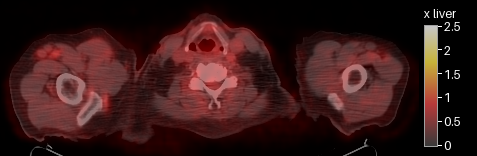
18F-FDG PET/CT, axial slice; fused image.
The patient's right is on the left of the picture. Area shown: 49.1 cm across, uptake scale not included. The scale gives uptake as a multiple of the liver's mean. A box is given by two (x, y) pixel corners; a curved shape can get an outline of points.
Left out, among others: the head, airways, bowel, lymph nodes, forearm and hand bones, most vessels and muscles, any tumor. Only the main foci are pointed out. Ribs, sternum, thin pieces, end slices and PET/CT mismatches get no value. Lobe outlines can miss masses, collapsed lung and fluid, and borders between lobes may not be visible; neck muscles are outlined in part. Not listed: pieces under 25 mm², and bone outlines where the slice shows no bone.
Middle of the neck.
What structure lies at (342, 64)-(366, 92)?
Left humerus, about 0.3 x liver.
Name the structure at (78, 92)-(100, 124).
Right scapula, about 0.4 x liver.
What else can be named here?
Right humerus: (56, 73)-(84, 104); about 0.3 x liver
Left scapula: (331, 94)-(342, 107)
Cervical vertebrae (parts of two levels): (201, 63)-(219, 79) and (197, 69)-(212, 80) and (214, 69)-(225, 80) and outline (233, 76) (236, 78) (236, 84) (234, 86) (225, 86) (215, 96) (204, 88) (195, 88) (190, 85) (191, 79) (196, 78) (208, 89) (214, 91) (219, 89) (226, 79) and (214, 91)-(220, 106)
Right paraspinal muscles (part): (188, 99)-(202, 109)
Left paraspinal muscles (part): (223, 94)-(236, 109)